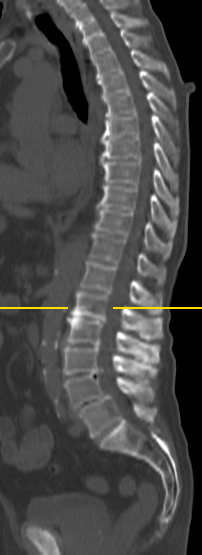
Sagittal CT along the spine; the yellow line, broken over the vertebra, marks the level of the next picture.
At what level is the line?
The slice is at L2.
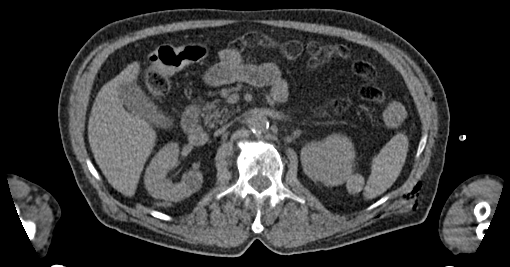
CT, axial slice, soft-tissue window.
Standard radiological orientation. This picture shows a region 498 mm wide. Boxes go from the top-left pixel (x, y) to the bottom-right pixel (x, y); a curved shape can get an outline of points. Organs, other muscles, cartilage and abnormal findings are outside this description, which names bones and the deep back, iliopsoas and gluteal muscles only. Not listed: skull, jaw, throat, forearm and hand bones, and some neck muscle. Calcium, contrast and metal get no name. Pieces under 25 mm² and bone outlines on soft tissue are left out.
| Structure | Location |
|---|---|
| part of L1 | (252, 210) to (262, 232) and (271, 197) to (274, 205) |
| L2 vertebra | (218, 143) to (303, 202) |
| left 11th rib | (417, 137) to (425, 156) |
| left 12th rib | (368, 197) to (387, 209) |
| right 11th rib | (87, 162) to (99, 179) |
| right 12th rib | (152, 213) to (170, 219) |
| right humerus | (22, 221) to (34, 237) |
| left deep back muscles | (266, 202) to (340, 242) |
| right deep back muscles | (181, 200) to (250, 244) |
| left psoas | (288, 151) to (297, 185) |
| right psoas | (217, 151) to (230, 182) |